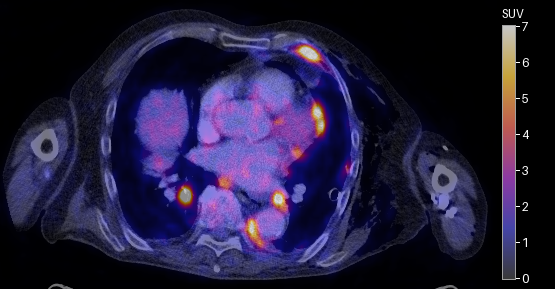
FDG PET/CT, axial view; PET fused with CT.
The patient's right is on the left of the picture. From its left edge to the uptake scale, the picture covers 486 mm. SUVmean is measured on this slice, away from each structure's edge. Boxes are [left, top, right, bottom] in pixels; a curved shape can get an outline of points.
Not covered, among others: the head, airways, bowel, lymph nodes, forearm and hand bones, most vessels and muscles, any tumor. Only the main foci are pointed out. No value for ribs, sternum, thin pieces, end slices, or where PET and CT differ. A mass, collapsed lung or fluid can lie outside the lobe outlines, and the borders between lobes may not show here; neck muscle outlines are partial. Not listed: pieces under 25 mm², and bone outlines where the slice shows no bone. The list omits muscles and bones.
Level of the lung bases and upper abdomen.
[{"structure": "liver", "location": "[138, 91, 188, 168]", "uptake": "SUVmean 2.1"}, {"structure": "left lower lobe", "location": "[288, 172, 344, 245] and [275, 241, 290, 247]", "uptake": "SUVmean 0.6, well below the liver"}, {"structure": "right lower lobe", "location": "[114, 149, 216, 239]", "uptake": "SUVmean 0.7, well below the liver"}, {"structure": "right middle lobe", "location": "outline 177,39 197,40 220,51 240,52 243,56 212,71 197,86 199,104 194,144 185,151 178,151 191,127 188,100 183,92 152,87 141,96 134,112 133,131 143,148 136,156 114,168 112,134 124,83 143,55 161,43", "uptake": "SUVmean 0.3, well below the liver"}, {"structure": "left upper lobe", "location": "[288, 74, 350, 181]", "uptake": "SUVmean 0.9, below the liver"}, {"structure": "myocardium", "location": "[274, 102, 320, 150]", "uptake": "SUVmean 2.4, similar to the liver"}, {"structure": "left atrium", "location": "[211, 139, 283, 187]", "uptake": "SUVmean 1.9, similar to the liver"}, {"structure": "right atrium", "location": "[197, 82, 228, 138]", "uptake": "SUVmean 1.8, similar to the liver"}, {"structure": "right ventricle", "location": "[226, 68, 296, 110]", "uptake": "SUVmean 1.4, below the liver"}, {"structure": "aorta", "location": "[215, 100, 265, 138] and [255, 208, 285, 238]", "uptake": "SUVmean 1.9, similar to the liver"}]
There is a focus of increased uptake in the lower chest or upper abdomen, left of the midline (peak above SUV 7, the top of the scale), at [296, 45, 320, 62]. There is a focus of increased uptake in the right lung field, in or next to the right lower lobe (peak above SUV 7, the top of the scale), at [177, 184, 193, 207]. There is a focus of increased uptake in the chest, left of the midline, next to the aorta and the left lower lobe (peak above SUV 7, the top of the scale), at [272, 191, 288, 211]. Focal uptake in the lower chest or upper abdomen, left of the midline, next to the aorta, at [245, 219, 262, 245]: peak above SUV 7, the top of the scale.